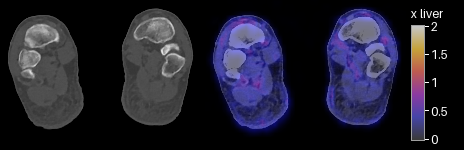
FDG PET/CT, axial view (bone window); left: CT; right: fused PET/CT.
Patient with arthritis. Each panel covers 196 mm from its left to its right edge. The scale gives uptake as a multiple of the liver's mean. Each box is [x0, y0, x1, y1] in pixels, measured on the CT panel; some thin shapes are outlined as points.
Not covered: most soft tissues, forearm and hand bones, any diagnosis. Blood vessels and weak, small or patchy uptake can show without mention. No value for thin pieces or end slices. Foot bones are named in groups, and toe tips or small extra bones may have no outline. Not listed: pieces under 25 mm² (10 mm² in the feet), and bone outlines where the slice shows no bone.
Ankle or foot level.
Left tarsal bones, [134, 16, 185, 78], mean uptake 0.1 times the liver's. Right tarsal bones [19, 24, 61, 80]: mean uptake 0.2 times the liver's.